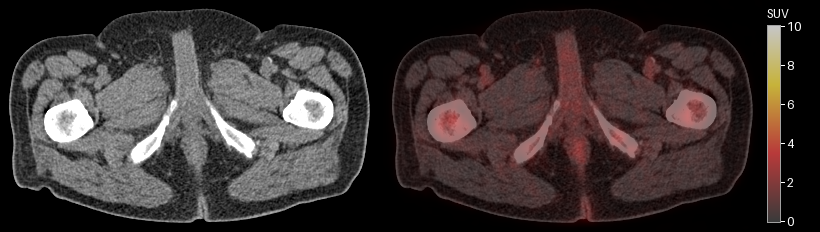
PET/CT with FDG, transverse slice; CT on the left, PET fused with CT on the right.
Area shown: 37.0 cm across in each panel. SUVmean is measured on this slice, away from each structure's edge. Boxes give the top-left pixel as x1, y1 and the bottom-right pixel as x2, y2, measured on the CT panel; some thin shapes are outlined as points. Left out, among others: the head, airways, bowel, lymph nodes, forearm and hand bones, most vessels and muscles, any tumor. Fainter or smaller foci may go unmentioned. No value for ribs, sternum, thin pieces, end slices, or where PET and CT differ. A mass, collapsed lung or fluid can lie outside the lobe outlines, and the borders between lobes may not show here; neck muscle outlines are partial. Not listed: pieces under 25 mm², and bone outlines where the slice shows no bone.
Pelvic level.
Left gluteus maximus x1=231 y1=139 x2=336 y2=199: SUVmean about 0.6. Right gluteus maximus, x1=36 y1=148 x2=169 y2=204, SUVmean about 0.5. Left iliopsoas at x1=287 y1=83 x2=295 y2=93. The right iliopsoas is at x1=77 y1=91 x2=89 y2=102. Left inferior pubic (ischiopubic) ramus and ischium, outline 207,100 224,122 252,140 250,156 228,144 217,127, SUVmean about 1.6. Right inferior pubic (ischiopubic) ramus and ischium outline 173,100 175,107 164,126 158,147 146,158 134,162 131,151 157,129: SUVmean about 1.3. Left femur, x1=283 y1=90 x2=333 y2=129, SUVmean about 1.5. Right femur, x1=44 y1=99 x2=93 y2=142, SUVmean about 1.7.